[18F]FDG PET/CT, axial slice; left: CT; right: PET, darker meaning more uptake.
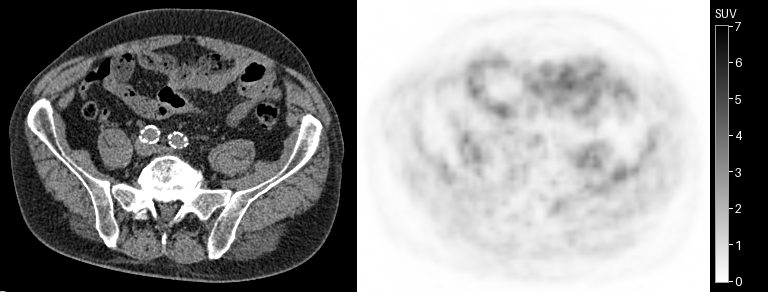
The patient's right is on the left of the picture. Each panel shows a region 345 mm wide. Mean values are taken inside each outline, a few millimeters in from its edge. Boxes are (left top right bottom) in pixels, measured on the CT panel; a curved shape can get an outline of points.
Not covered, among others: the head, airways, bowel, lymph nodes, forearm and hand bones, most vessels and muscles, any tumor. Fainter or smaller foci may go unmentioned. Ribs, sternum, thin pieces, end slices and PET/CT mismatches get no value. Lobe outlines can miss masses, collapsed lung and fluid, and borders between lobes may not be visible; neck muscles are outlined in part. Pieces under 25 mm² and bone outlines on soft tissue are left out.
The slice passes through the pelvis.
The left common iliac artery is at (168 131 188 149), SUVmean 1.8. Right common iliac artery (139 125 159 144): SUVmean 1.4. Left common iliac vein at (151 145 175 153). Right common iliac vein at (134 140 152 156). Left deep back muscles, (171 227 202 261), SUVmean 0.8. Right deep back muscles (122 222 158 258): SUVmean 0.8. Left gluteus maximus (236 228 282 256): SUVmean 0.9. Right gluteus maximus (66 217 91 238): SUVmean 0.5. Left gluteus medius outline 320,150 327,157 327,170 318,196 298,212 270,226 259,230 243,229 243,220 256,203 299,176: SUVmean 1.0. Right gluteus medius outline 28,134 33,134 44,145 51,159 87,194 93,208 90,218 77,215 46,189 29,149: SUVmean 0.8. Left iliopsoas, (208 140 253 173) and outline 294,130 295,147 289,161 278,173 245,187 236,185 239,177 255,170 260,163 275,159 286,137, SUVmean 2.2. Right psoas, (99 130 130 165), SUVmean 2.1. Right iliacus, outline 59,125 62,126 68,147 71,150 87,153 101,175 89,172 72,158 60,139 57,130, SUVmean 1.5. Left ilium, outline 306,113 322,124 311,157 297,171 255,198 240,218 228,249 219,258 210,258 210,233 233,193 256,187 283,171 295,151 301,119, SUVmean 1.0. The right ilium is at outline 41,98 50,101 54,131 62,151 86,173 108,182 117,225 113,247 106,246 98,234 94,204 85,185 28,124 29,110, SUVmean 0.9. Sacrum (112 184 231 221): SUVmean 1.2. Vertebra (138 156 200 187) and (137 213 145 218): SUVmean 1.1.